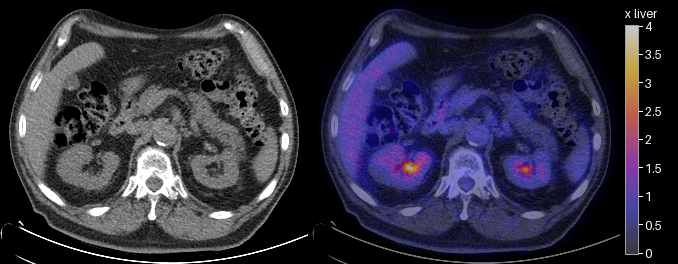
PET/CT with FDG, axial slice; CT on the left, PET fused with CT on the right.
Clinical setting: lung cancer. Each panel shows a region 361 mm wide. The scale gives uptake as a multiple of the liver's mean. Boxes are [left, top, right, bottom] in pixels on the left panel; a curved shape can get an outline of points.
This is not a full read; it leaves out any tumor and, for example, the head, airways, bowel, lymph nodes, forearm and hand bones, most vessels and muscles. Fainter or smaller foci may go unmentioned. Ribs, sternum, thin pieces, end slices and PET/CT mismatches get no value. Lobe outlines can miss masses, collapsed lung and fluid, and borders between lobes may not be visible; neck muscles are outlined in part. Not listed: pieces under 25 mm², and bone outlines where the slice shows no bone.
Abdomen.
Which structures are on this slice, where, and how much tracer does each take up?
Outlined structures:
Left adrenal: [183, 128, 199, 136]
Gallbladder: [64, 73, 79, 89]
Left kidney: [191, 149, 239, 188]; about 1.0 x liver
Right kidney: [57, 144, 118, 189]; about 1.1 x liver
Liver: outline 86,43 100,45 103,56 65,77 56,112 50,121 53,133 45,153 43,172 42,175 37,175 28,158 26,142 27,114 32,99 41,81 55,64 73,49; mean uptake on this slice 1.0 times the whole liver's mean
Pancreas: outline 191,91 204,96 219,120 236,128 243,141 241,151 217,136 210,135 195,119 194,107 187,97 and [136, 85, 159, 113]; about 0.6 x liver
Spleen: [253, 130, 277, 181]; about 0.7 x liver
Stomach with its contents: [123, 77, 143, 90]
Aorta: [153, 122, 176, 145]; about 0.8 x liver
IVC: [126, 121, 147, 134]
Portal or splenic vein: [153, 89, 184, 104] and [190, 114, 196, 129]
Left paraspinal muscles: [158, 202, 220, 237]; about 0.3 x liver
Right paraspinal muscles: [91, 201, 146, 231]; about 0.3 x liver
Vertebrae (parts of two levels): [135, 149, 177, 199] and [148, 201, 155, 219]; about 0.6 x liver
Right ribs: [30, 74, 40, 90] and [19, 116, 24, 136] and [124, 177, 136, 195] and [40, 185, 63, 205] and [90, 207, 109, 215]
Left ribs: [281, 101, 287, 115] and [282, 134, 287, 149] and [174, 176, 185, 196] and [259, 181, 275, 199] and [210, 212, 230, 218]
On PET there is increased uptake at [208, 166, 217, 173], in or next to the left kidney (up to 2.7 x liver). On PET there is increased uptake at [91, 161, 107, 173], in or next to the right kidney (peak above the display maximum of 4 x liver).